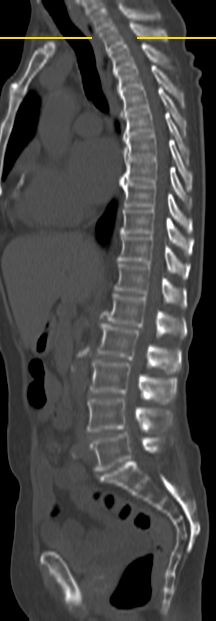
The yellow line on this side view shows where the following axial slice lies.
Level: T2.
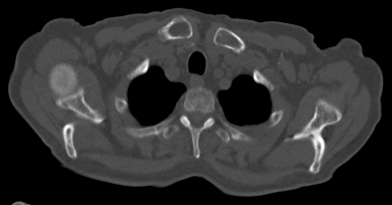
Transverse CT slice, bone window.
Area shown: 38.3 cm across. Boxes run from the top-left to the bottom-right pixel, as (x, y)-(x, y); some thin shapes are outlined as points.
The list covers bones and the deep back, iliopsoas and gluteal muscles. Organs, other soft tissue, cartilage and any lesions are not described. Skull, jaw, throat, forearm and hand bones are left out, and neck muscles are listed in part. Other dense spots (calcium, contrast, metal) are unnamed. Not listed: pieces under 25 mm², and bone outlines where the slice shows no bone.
T2: (183, 88)-(213, 111) and (180, 120)-(213, 158). Part of T3: (163, 125)-(178, 138) and (216, 129)-(229, 141) and (180, 115)-(189, 121) and (205, 119)-(213, 124). Left rib 1 at (254, 71)-(272, 90). The left rib 2 is at (270, 110)-(282, 125). The left rib 3 is at (225, 125)-(249, 139). The right rib 1 is at (128, 59)-(149, 79). The right rib 2 is at (116, 99)-(127, 113). Right rib 3: (128, 122)-(167, 136). Left clavicle at (213, 28)-(245, 52). The right clavicle is at (158, 17)-(192, 39). Right humerus: (48, 63)-(80, 97). Left scapula at outline (320, 99) (337, 105) (341, 117) (321, 131) (326, 148) (319, 169) (311, 172) (309, 168) (314, 157) (311, 143) (292, 138) (311, 118). Right scapula at outline (79, 87) (85, 101) (104, 118) (99, 123) (85, 119) (77, 123) (73, 134) (76, 156) (71, 157) (65, 149) (61, 132) (74, 117) (69, 110) (59, 106) (55, 98) (71, 95). Left paraspinal muscles: (200, 132)-(224, 156). Right paraspinal muscles at (163, 129)-(190, 155).